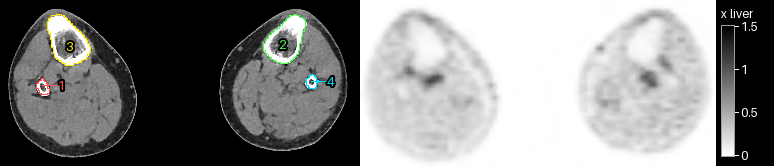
FDG PET/CT, axial view; CT on the left, PET in inverted gray scale on the right.
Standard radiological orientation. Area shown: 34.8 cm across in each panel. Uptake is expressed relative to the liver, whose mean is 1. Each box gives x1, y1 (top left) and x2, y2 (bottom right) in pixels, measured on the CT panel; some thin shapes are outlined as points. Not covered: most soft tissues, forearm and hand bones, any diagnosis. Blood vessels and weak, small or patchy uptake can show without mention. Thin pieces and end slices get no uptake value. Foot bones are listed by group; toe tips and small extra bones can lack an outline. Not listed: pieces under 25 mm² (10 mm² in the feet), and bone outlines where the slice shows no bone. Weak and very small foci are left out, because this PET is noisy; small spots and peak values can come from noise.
Lower legs.
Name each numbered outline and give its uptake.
1: right fibula
2: left tibia, mean uptake 0.1 times the liver's
3: right tibia, mean uptake 0.1 times the liver's
4: left fibula